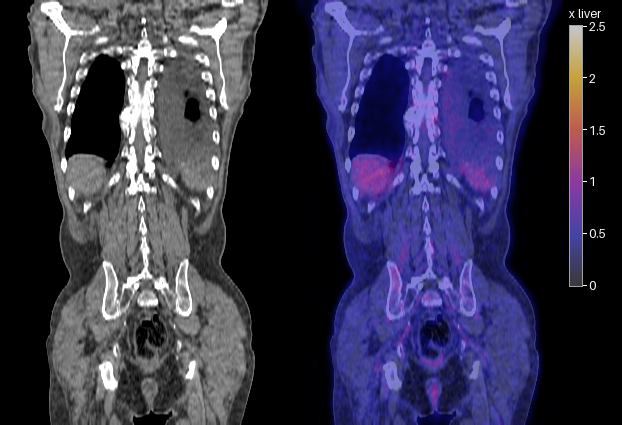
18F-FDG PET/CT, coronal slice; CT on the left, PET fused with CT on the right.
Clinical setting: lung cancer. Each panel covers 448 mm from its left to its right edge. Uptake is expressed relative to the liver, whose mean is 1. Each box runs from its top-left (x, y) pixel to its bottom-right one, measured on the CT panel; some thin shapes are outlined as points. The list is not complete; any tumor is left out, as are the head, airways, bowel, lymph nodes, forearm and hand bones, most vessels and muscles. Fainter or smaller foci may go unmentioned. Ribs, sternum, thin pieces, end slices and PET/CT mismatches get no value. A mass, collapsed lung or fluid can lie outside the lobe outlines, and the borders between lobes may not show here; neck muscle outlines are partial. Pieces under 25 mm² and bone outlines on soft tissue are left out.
The plane lies in the back part of the trunk.
Anatomy and uptake:
Liver: (69, 153) to (104, 193); mean uptake on this slice 0.9 times the whole liver's mean
Left lower lobe: (183, 91) to (203, 124)
Right lower lobe: (66, 69) to (124, 165); mean uptake 0.3 times the liver's
Right upper lobe: (89, 56) to (118, 74)
Spleen: (183, 166) to (204, 190)
Left deep back muscles: (147, 181) to (187, 274) and (147, 6) to (165, 46); mean uptake 0.5 times the liver's
Right deep back muscles: (97, 191) to (140, 277) and (121, 9) to (140, 46); mean uptake 0.5 times the liver's
Left gluteus maximus: (200, 281) to (242, 415); mean uptake 0.4 times the liver's
Right gluteus maximus: (54, 294) to (85, 411); mean uptake 0.4 times the liver's
Left gluteus medius: (188, 266) to (203, 302); mean uptake 0.4 times the liver's
Right gluteus medius: (86, 269) to (105, 318); mean uptake 0.4 times the liver's
Left ilium: (176, 259) to (191, 315); mean uptake 0.6 times the liver's
Left ischium: (185, 359) to (195, 377)
Left hip bone: (177, 341) to (181, 349)
Right ilium: (102, 259) to (118, 318); mean uptake 0.6 times the liver's
Right ischium: (100, 362) to (116, 390); mean uptake 0.4 times the liver's
Right hip bone: (113, 347) to (117, 355)
Sacrum: (117, 281) to (138, 315) and (155, 281) to (176, 311) and (137, 294) to (157, 305); mean uptake 0.5 times the liver's
Left scapula: outline (222, 0) (242, 0) (240, 5) (236, 6) (234, 15) (227, 22) (225, 30) (218, 41) (226, 108) (221, 105) (219, 99) (222, 78) (215, 41) (212, 36) (207, 36) (206, 33) (202, 33) (200, 36) (199, 33) (193, 30) (193, 28) (208, 28) (209, 25) (213, 25) (217, 21) (221, 11); mean uptake 0.4 times the liver's
Right scapula: outline (43, 3) (59, 3) (59, 5) (61, 6) (62, 15) (70, 25) (73, 25) (74, 28) (80, 28) (81, 31) (91, 31) (92, 28) (97, 28) (94, 33) (88, 33) (87, 36) (72, 36) (71, 40) (68, 41) (64, 62) (65, 80) (64, 86) (62, 87) (61, 91) (62, 102) (59, 111) (56, 111) (55, 106) (59, 93) (59, 87) (61, 86) (64, 74) (63, 53) (65, 49) (65, 34) (62, 33) (62, 31) (59, 30) (58, 27) (56, 27) (52, 19) (49, 18) (48, 15) (46, 15) (45, 11) (43, 11) (43, 9) (41, 8); mean uptake 0.5 times the liver's
Vertebrae (parts of 16 levels): (141, 19) to (144, 24) and (141, 28) to (146, 40) and (163, 37) to (166, 43) and (138, 41) to (151, 52) and (123, 47) to (162, 61) and (133, 59) to (138, 74) and (148, 62) to (151, 74) and (130, 81) to (139, 96) and (143, 81) to (150, 96) and (130, 97) to (150, 111) and (129, 112) to (149, 127) and (129, 128) to (134, 143) and (144, 128) to (149, 140) and (128, 147) to (135, 171) and (145, 147) to (153, 171) and (126, 162) to (148, 193) and (149, 166) to (154, 177) and (125, 187) to (130, 196) and (152, 187) to (155, 193) and (139, 197) to (144, 211) and (139, 216) to (146, 233) and (141, 237) to (148, 252) and (143, 250) to (147, 268) and (129, 269) to (151, 280); mean uptake 0.6 times the liver's
Right ribs: (97, 37) to (106, 43) and (103, 47) to (121, 52) and (81, 53) to (96, 61) and (122, 62) to (131, 68) and (76, 69) to (86, 80) and (128, 78) to (132, 83) and (71, 87) to (78, 96) and (128, 91) to (131, 102) and (67, 103) to (73, 115) and (122, 122) to (129, 133) and (65, 128) to (69, 140) and (122, 147) to (127, 155) and (61, 159) to (65, 171) and (110, 175) to (118, 183) and (69, 187) to (73, 199) and (84, 203) to (90, 211)
Left ribs: (179, 37) to (196, 46) and (165, 47) to (174, 55) and (196, 56) to (208, 65) and (154, 62) to (162, 71) and (202, 72) to (212, 83) and (151, 78) to (156, 86) and (207, 87) to (214, 99) and (150, 91) to (154, 102) and (210, 106) to (215, 118) and (150, 109) to (153, 115) and (150, 128) to (154, 133) and (213, 131) to (218, 143) and (154, 150) to (160, 155) and (213, 156) to (218, 168) and (163, 175) to (174, 186) and (207, 187) to (212, 199) and (192, 200) to (198, 208)